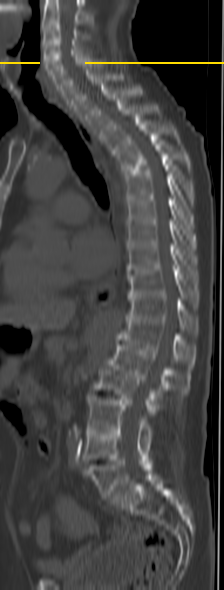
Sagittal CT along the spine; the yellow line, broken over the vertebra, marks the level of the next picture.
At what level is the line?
The slice is at C5.
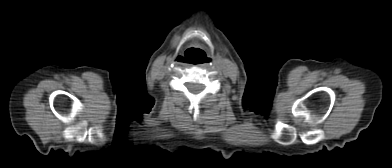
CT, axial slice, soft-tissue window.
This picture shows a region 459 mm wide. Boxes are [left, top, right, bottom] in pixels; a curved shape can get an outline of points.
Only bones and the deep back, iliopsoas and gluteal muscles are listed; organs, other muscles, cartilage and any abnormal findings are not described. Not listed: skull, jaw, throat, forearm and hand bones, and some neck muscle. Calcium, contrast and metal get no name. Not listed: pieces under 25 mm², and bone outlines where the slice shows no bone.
| Structure | Location |
|---|---|
| C5 vertebra | outline 177,68 198,68 214,72 207,78 209,82 217,80 218,89 214,92 208,91 200,98 197,113 194,107 189,110 190,100 184,91 171,85 173,77 182,77 |
| part of C6 | [176, 85, 184, 87] |
| left clavicle | [276, 123, 294, 141] |
| right clavicle | [88, 129, 100, 140] |
| left humerus | [292, 87, 334, 125] |
| right humerus | [49, 90, 81, 123] |
| left scapula | [301, 123, 322, 143] |
| right scapula | [65, 121, 86, 140] |